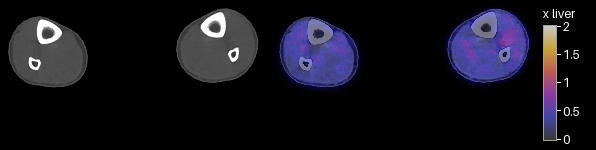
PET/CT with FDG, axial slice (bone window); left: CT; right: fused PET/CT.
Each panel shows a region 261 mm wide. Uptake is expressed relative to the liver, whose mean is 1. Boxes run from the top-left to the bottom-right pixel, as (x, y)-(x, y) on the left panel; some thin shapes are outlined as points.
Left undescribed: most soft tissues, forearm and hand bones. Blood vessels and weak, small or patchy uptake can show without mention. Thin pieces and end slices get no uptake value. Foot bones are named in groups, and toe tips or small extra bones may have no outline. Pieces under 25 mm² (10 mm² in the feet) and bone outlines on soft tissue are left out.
The slice passes through the lower legs.
Left fibula at (229, 47)-(239, 61). The right fibula is at (28, 56)-(41, 69). The left tibia is at (200, 12)-(226, 38), mean uptake 0.1 times the liver's. The right tibia is at (35, 19)-(62, 44), mean uptake 0.1 times the liver's.